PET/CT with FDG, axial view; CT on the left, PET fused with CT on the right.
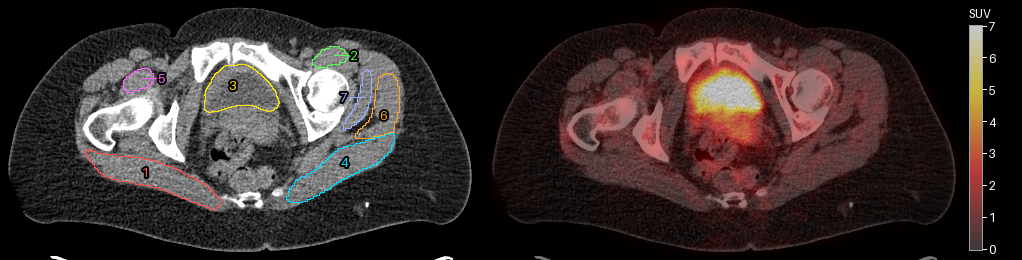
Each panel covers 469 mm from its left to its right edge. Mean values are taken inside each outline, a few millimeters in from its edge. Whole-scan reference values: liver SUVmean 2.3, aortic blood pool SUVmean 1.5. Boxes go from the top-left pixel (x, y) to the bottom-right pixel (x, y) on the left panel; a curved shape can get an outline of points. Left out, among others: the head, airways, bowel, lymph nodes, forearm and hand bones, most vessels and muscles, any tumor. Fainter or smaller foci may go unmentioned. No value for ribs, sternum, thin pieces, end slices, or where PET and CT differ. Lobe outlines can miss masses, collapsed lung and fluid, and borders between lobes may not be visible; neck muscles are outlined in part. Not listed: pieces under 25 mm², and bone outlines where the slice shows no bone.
Pelvis.
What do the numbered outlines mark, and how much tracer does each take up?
1: right gluteus maximus, SUVmean 0.6
2: left iliopsoas, SUVmean 0.7
3: urinary bladder, peak above SUV 7, the top of the scale
4: left gluteus maximus, SUVmean 0.7
5: right iliopsoas, SUVmean 0.8
6: left gluteus medius, SUVmean 0.9
7: left gluteus minimus, SUVmean 0.9
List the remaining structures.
Left femoral artery: (305, 48) to (313, 56)
Left femoral vein: (300, 51) to (305, 58)
Left hip bone: outline (240, 42) (264, 45) (272, 56) (286, 65) (305, 73) (310, 71) (300, 88) (302, 101) (309, 108) (342, 106) (339, 121) (324, 135) (309, 141) (308, 128) (288, 83) (269, 78) (248, 62) (234, 61) (232, 49); SUVmean 1.6
Right acetabulum and ischium: (149, 102) to (182, 161); SUVmean 1.6
Right pubic bone: (192, 42) to (228, 81); SUVmean 1.6
Coccyx or lowest sacrum: (223, 192) to (262, 207) and (270, 188) to (282, 197)
Left femur: (307, 69) to (349, 112); SUVmean 1.0
Right femur: (83, 96) to (153, 149); SUVmean 1.0